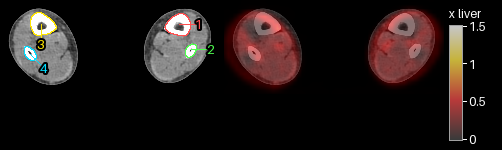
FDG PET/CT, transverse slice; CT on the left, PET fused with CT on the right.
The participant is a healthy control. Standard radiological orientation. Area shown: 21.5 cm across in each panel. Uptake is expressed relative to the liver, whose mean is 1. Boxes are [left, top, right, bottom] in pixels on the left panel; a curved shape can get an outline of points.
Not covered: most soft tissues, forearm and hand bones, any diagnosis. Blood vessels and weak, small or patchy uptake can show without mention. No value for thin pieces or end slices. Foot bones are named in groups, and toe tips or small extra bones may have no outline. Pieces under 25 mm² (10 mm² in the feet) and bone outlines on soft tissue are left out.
Lower legs.
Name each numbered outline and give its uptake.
1: left tibia, about 0.1 x liver
2: left fibula
3: right tibia, about 0.3 x liver
4: right fibula